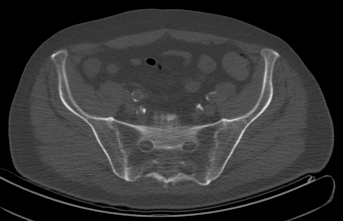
Transverse CT slice, bone window.
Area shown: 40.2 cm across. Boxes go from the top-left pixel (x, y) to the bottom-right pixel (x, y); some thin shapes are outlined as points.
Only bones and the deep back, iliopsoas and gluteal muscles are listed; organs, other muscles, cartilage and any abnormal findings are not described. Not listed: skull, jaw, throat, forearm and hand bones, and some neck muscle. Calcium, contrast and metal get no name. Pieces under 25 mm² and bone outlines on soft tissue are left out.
Pelvic level.
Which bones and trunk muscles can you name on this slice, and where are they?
Labeled structures:
- Left iliac bone: outline (263, 49) (270, 49) (278, 54) (271, 76) (271, 100) (247, 126) (220, 174) (208, 182) (211, 152) (222, 124) (221, 120) (245, 114) (255, 105) (261, 94) (266, 69) (261, 54)
- Right iliac bone: outline (61, 50) (66, 51) (64, 70) (73, 99) (96, 116) (111, 117) (111, 124) (126, 159) (126, 179) (113, 172) (90, 126) (63, 104) (58, 91) (56, 66) (50, 57)
- Sacrum: (112, 115) to (221, 186)
- Left paraspinal muscles: (176, 183) to (195, 193)
- Right paraspinal muscles: (136, 177) to (161, 193)
- Left gluteus maximus: outline (292, 138) (298, 138) (302, 147) (299, 154) (285, 166) (223, 190) (215, 189) (219, 181) (240, 166)
- Right gluteus maximus: (39, 146) to (124, 193)
- Left gluteus medius: outline (287, 72) (296, 76) (304, 93) (305, 108) (301, 126) (268, 147) (236, 160) (236, 153) (288, 104)
- Right gluteus medius: outline (36, 82) (43, 85) (47, 104) (53, 114) (65, 125) (95, 143) (99, 150) (96, 157) (84, 156) (38, 137) (31, 119) (31, 93)
- Left gluteus minimus: outline (277, 64) (284, 73) (284, 103) (271, 118) (253, 128) (251, 126) (254, 121) (273, 98) (273, 73)
- Right gluteus minimus: outline (49, 69) (53, 71) (60, 101) (85, 126) (85, 131) (61, 117) (50, 103) (47, 85)
- Left iliopsoas muscle: (212, 61) to (265, 117)
- Right iliopsoas muscle: (68, 71) to (125, 115)